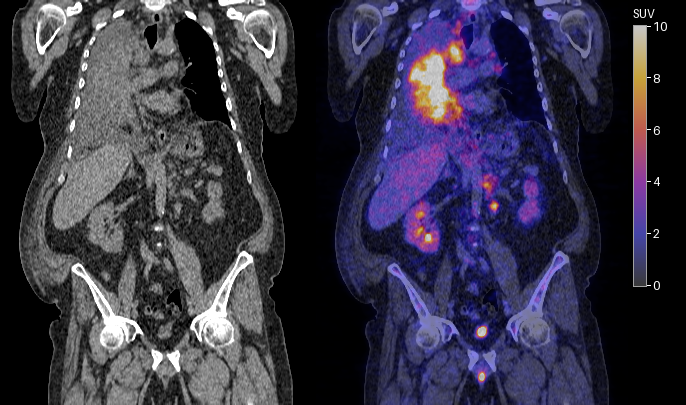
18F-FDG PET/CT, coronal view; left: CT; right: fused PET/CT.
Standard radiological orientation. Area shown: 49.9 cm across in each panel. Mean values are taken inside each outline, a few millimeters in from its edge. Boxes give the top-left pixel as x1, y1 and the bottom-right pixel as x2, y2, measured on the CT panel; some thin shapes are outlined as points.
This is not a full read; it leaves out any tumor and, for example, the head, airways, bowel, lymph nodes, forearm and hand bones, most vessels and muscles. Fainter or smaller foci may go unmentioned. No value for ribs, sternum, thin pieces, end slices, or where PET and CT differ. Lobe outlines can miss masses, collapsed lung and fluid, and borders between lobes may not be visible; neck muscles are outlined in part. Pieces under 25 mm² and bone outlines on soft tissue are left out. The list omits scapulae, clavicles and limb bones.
The plane lies in the middle of the trunk.
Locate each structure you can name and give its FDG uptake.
Structures:
- Left adrenal gland: x1=177 y1=161 x2=193 y2=175
- Right adrenal gland: x1=124 y1=163 x2=134 y2=177
- Left kidney: x1=202 y1=180 x2=224 y2=224; SUVmean 3.4, above the liver
- Right kidney: x1=86 y1=202 x2=123 y2=252; SUVmean 4.7, above the liver
- Liver: x1=52 y1=142 x2=130 y2=228; SUVmean 2.8
- Left lower lobe: x1=222 y1=120 x2=229 y2=125
- Left upper lobe: x1=174 y1=19 x2=228 y2=121; SUVmean 0.6, well below the liver
- Pancreas: x1=205 y1=165 x2=221 y2=175; SUVmean 1.9, below the liver
- Stomach: x1=171 y1=129 x2=203 y2=156; SUVmean 1.9, below the liver
- Left atrium: x1=143 y1=90 x2=175 y2=111; SUVmean 2.1, below the liver
- Aorta: x1=154 y1=163 x2=166 y2=215 and x1=157 y1=41 x2=175 y2=55; SUVmean 1.9, below the liver
- Left iliac or femoral artery: x1=163 y1=257 x2=172 y2=271 and x1=185 y1=294 x2=191 y2=303
- Right iliac or femoral artery: x1=143 y1=261 x2=150 y2=276 and x1=132 y1=298 x2=138 y2=306
- Left iliac or femoral vein: x1=150 y1=255 x2=159 y2=265 and x1=188 y1=304 x2=193 y2=314
- Right iliac or femoral vein: x1=131 y1=307 x2=137 y2=318 and x1=143 y1=253 x2=149 y2=261
- Inferior vena cava: x1=141 y1=242 x2=148 y2=252
- Portal and splenic vein: x1=200 y1=163 x2=207 y2=166
- Pulmonary artery: x1=132 y1=69 x2=157 y2=87 and x1=163 y1=62 x2=177 y2=76; SUVmean 2.0, below the liver
- Left gluteus medius: x1=242 y1=264 x2=260 y2=318; SUVmean 0.8
- Right gluteus medius: x1=75 y1=292 x2=79 y2=306
- Left gluteus minimus: x1=230 y1=276 x2=246 y2=323; SUVmean 0.8
- Right gluteus minimus: x1=77 y1=277 x2=93 y2=316; SUVmean 0.8
- Left iliopsoas: outline 173,236 182,240 194,251 199,264 199,273 203,281 204,291 224,273 234,259 231,273 215,292 210,305 203,310 195,310 190,296 183,286 174,258 and x1=227 y1=334 x2=242 y2=368; SUVmean 0.9
- Right iliopsoas: x1=94 y1=259 x2=134 y2=316 and x1=91 y1=345 x2=107 y2=363; SUVmean 0.9
- Left hip bone: outline 241,251 251,255 251,261 235,274 228,292 228,299 225,302 224,316 210,320 205,329 201,330 201,338 199,340 190,329 194,317 210,308 225,279 230,275 and x1=166 y1=349 x2=179 y2=370; SUVmean 1.8
- Right hip bone: outline 76,262 81,264 85,273 106,300 112,314 134,321 139,326 142,336 135,336 132,340 124,340 118,329 105,323 102,313 93,299 88,283 72,269 and x1=151 y1=349 x2=163 y2=368; SUVmean 1.7
- Vertebra: x1=140 y1=0 x2=169 y2=8; SUVmean 3.1
- Right ribs: x1=113 y1=9 x2=123 y2=16 and x1=96 y1=22 x2=105 y2=29 and x1=90 y1=37 x2=93 y2=44 and x1=84 y1=51 x2=87 y2=57 and x1=82 y1=64 x2=86 y2=70 and x1=80 y1=79 x2=83 y2=87 and x1=75 y1=97 x2=79 y2=108 and x1=70 y1=120 x2=74 y2=130 and x1=68 y1=146 x2=70 y2=156 and x1=58 y1=174 x2=62 y2=179
- Left ribs: x1=185 y1=11 x2=195 y2=18 and x1=202 y1=26 x2=211 y2=35 and x1=214 y1=43 x2=217 y2=50 and x1=216 y1=56 x2=219 y2=65 and x1=218 y1=69 x2=221 y2=76 and x1=221 y1=82 x2=225 y2=91 and x1=226 y1=97 x2=229 y2=110 and x1=230 y1=118 x2=234 y2=128 and x1=237 y1=141 x2=240 y2=151 and x1=247 y1=172 x2=250 y2=181
Increased uptake in or close to the right kidney lies at x1=93 y1=221 x2=121 y2=250 and x1=97 y1=201 x2=109 y2=220; brightest of these: peak above SUV 10, the top of the scale.
Increased uptake in the chest, right of the midline covers x1=90 y1=21 x2=149 y2=126 (peak above SUV 10, the top of the scale). A focus of increased uptake lies in the chest, left of the midline, next to the left upper lobe and the pulmonary artery, at x1=179 y1=66 x2=184 y2=70; peak SUV 4.6 in this picture. Focal uptake in the chest, left of the midline, next to the left upper lobe and the aorta, at x1=174 y1=52 x2=178 y2=57: peak SUV 4.4 in this picture. Focal uptake in the chest, near the midline, at x1=152 y1=60 x2=157 y2=65: peak SUV 4.2 in this picture.
There is also increased uptake at x1=172 y1=201 x2=182 y2=211 and x1=151 y1=161 x2=153 y2=164 (brightest of these: peak SUV 9.6 in this picture), outside the named organs. Uptake is also increased at x1=163 y1=174 x2=179 y2=192, x1=160 y1=326 x2=170 y2=336 and x1=161 y1=371 x2=169 y2=381 (brightest of these: peak above SUV 10, the top of the scale).